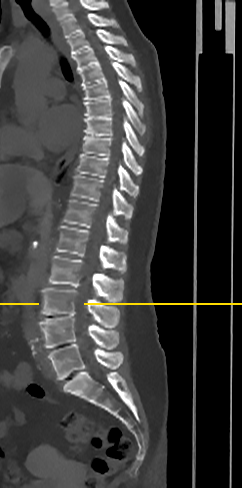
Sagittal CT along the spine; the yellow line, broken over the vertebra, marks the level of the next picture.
The line crosses the L3 vertebral body.
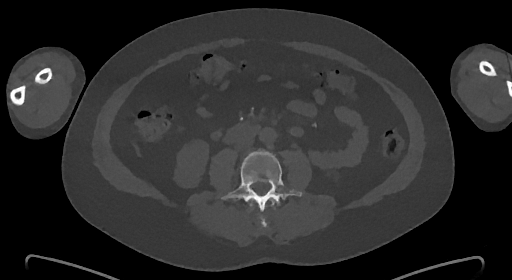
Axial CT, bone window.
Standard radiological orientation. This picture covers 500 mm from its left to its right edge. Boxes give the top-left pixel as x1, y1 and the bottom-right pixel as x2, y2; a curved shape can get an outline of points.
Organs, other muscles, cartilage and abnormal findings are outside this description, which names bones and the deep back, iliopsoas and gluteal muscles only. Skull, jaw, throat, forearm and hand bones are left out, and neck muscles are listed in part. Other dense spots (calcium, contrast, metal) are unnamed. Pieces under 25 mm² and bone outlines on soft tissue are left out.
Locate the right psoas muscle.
At x1=209 y1=149 x2=236 y2=190.
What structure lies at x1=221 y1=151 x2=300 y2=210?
L3.
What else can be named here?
Left psoas muscle: x1=283 y1=151 x2=310 y2=188
Left paraspinal muscles: x1=269 y1=198 x2=328 y2=240
Right paraspinal muscles: x1=194 y1=201 x2=257 y2=242
Part of L2: x1=261 y1=220 x2=265 y2=227